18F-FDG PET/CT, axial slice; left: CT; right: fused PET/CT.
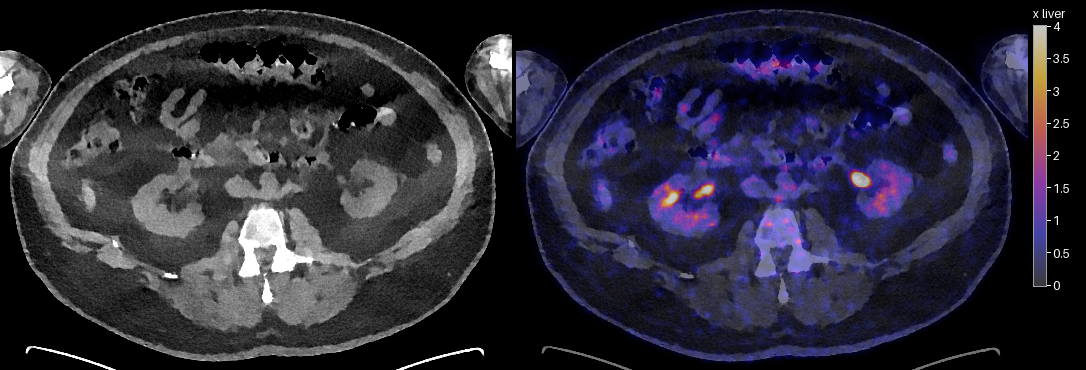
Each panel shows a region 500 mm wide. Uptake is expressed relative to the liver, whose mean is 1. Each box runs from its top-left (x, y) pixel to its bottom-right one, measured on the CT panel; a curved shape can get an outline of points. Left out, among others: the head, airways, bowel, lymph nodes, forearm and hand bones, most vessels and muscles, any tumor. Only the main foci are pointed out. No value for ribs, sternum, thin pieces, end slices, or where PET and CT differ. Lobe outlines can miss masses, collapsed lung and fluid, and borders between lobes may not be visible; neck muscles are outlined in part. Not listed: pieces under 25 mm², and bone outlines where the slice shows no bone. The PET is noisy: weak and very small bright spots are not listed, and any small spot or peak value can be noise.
Abdominal level.
Structures:
- Left kidney: (341, 160) to (397, 217); about 1.2 x liver
- Right kidney: (132, 170) to (201, 235); about 1.3 x liver
- Liver: (83, 183) to (94, 208)
- Aorta: (259, 172) to (278, 199); about 1.0 x liver
- IVC: (226, 175) to (252, 197); about 0.7 x liver
- Left paraspinal muscles: (275, 264) to (351, 320); about 0.2 x liver
- Right paraspinal muscles: (172, 275) to (259, 326); about 0.2 x liver
- Left psoas muscle: (288, 210) to (319, 250); about 0.3 x liver
- Right psoas muscle: (221, 222) to (237, 260); about 0.3 x liver
- Vertebrae (parts of two levels): (239, 209) to (312, 277) and (273, 261) to (281, 271) and (249, 263) to (257, 275) and (262, 283) to (272, 301); about 0.8 x liver
- Right rib: (164, 273) to (176, 277)
On PET there is increased uptake at (334, 171) to (354, 187) and (362, 193) to (368, 199), in or next to the left kidney (highest among them: peak above the display maximum of 4 x liver). On PET there is increased uptake at (145, 184) to (164, 207), (177, 214) to (182, 220) and (178, 184) to (198, 198), in or next to the right kidney (highest among them: peak above the display maximum of 4 x liver).